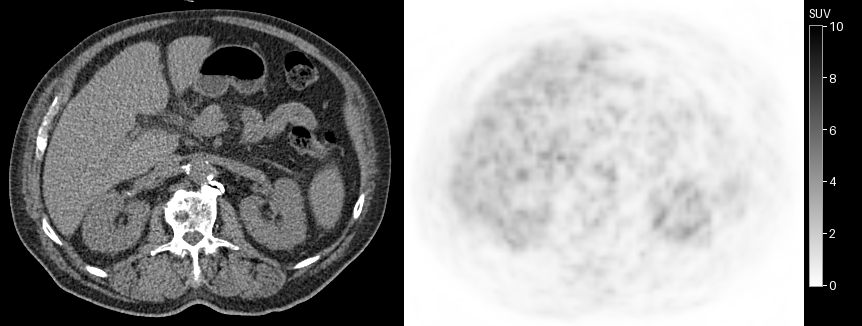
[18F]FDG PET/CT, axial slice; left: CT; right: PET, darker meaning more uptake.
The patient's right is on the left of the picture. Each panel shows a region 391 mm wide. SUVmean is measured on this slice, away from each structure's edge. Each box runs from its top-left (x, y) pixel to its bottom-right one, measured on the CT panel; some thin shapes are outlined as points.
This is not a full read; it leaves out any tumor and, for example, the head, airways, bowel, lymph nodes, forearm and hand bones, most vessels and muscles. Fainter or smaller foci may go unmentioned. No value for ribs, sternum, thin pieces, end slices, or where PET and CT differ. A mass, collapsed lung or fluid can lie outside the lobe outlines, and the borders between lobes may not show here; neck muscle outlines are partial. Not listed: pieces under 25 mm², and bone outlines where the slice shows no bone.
Abdominal level.
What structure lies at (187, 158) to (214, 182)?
Aorta, SUVmean about 2.3.
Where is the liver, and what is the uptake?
At (43, 35) to (212, 236); SUVmean about 2.0.
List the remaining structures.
Inferior vena cava: (153, 154) to (180, 176); SUVmean about 2.2
Portal and splenic vein: (186, 123) to (228, 136)
Stomach: (193, 44) to (268, 96); SUVmean about 0.8
Vertebra: outline (178, 191) (215, 197) (215, 219) (210, 235) (236, 248) (218, 245) (215, 251) (208, 251) (206, 247) (199, 247) (197, 274) (194, 274) (193, 257) (187, 248) (178, 253) (167, 248) (151, 255) (175, 236) (165, 219) (164, 208); SUVmean about 1.3
Left psoas: (220, 203) to (240, 237); SUVmean about 0.7
Left kidney: (240, 178) to (305, 250); SUVmean about 2.2
Spleen: (307, 164) to (345, 230); SUVmean about 1.4
Right kidney: (83, 191) to (149, 253); SUVmean about 2.0
Right deep back muscles: (115, 257) to (189, 297); SUVmean about 0.7
Right psoas: (150, 212) to (165, 242); SUVmean about 0.8
Pancreas: (192, 104) to (225, 125); SUVmean about 1.8
Right ribs: (36, 129) to (45, 157) and (43, 220) to (60, 243) and (87, 268) to (106, 276)
Left ribs: (354, 195) to (363, 219) and (294, 257) to (317, 268)
Left deep back muscles: (204, 251) to (277, 296); SUVmean about 0.6